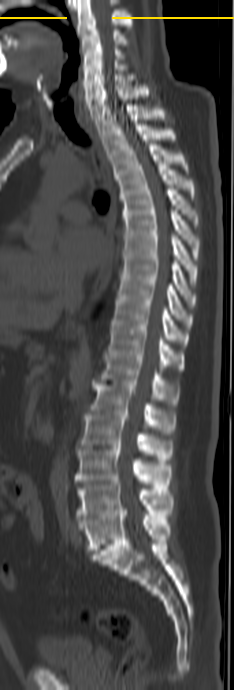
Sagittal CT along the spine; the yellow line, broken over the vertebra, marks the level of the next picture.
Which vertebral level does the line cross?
The slice is at C2.
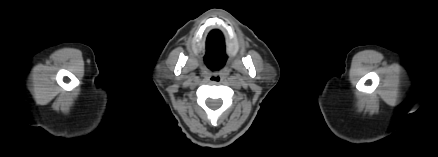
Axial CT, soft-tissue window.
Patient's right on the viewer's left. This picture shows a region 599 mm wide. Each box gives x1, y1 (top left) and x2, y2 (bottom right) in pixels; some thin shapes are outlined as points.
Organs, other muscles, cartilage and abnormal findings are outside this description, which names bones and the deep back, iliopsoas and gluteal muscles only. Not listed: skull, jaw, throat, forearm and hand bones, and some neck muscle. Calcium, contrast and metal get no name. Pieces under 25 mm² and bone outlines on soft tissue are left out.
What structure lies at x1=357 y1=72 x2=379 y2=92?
Left humerus.
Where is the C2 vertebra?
At x1=197 y1=86 x2=232 y2=125.
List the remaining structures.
Right humerus: x1=56 y1=69 x2=77 y2=89